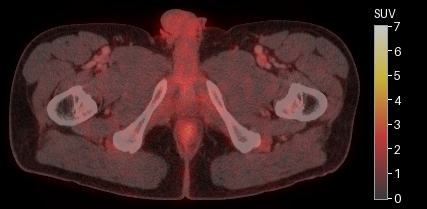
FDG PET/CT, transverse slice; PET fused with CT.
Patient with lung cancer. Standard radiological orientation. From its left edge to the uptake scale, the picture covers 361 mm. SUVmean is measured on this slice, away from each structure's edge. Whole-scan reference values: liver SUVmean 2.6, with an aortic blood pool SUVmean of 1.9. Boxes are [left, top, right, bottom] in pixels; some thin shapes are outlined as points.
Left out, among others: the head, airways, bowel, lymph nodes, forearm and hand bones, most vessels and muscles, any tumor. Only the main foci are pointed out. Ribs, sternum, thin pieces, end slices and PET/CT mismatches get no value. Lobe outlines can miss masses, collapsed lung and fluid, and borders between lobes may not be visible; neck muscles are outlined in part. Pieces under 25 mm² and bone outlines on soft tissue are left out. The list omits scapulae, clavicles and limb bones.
The slice passes through the pelvis.
Left gluteus maximus, [213, 130, 323, 186], SUVmean about 0.6. The right gluteus maximus is at [41, 133, 163, 184], SUVmean about 0.6. Left iliopsoas: [280, 76, 286, 81]. The right iliopsoas is at [78, 73, 91, 86]. Left hip bone outline 207,81 216,85 229,115 246,130 259,135 257,146 246,152 235,146 207,92: SUVmean about 0.9. The right hip bone is at outline 163,79 166,81 165,94 143,128 140,146 134,152 118,149 113,143 113,135 125,130 143,114 155,87, SUVmean about 1.0.